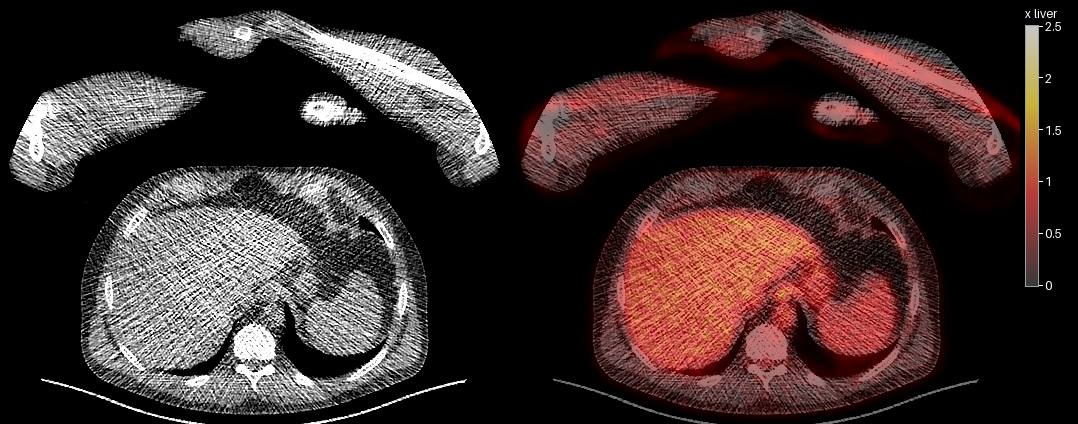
18F-FDG PET/CT, axial slice; left: CT; right: fused PET/CT.
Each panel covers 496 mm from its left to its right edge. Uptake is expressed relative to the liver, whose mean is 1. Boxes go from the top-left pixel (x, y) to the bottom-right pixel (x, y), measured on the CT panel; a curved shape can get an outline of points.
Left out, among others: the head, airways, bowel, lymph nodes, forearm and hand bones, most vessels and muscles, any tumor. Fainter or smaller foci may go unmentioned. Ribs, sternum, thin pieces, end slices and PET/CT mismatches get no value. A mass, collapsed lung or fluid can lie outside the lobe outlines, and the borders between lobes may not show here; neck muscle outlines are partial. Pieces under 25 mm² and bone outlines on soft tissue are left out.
Level of the lung bases and upper abdomen.
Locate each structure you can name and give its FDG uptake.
The liver is at (114, 208) to (305, 366), here 1.1 times the whole liver's mean. Left lower lobe outline (285, 301) (295, 317) (299, 336) (323, 352) (348, 355) (372, 349) (380, 341) (384, 340) (384, 343) (367, 362) (342, 374) (306, 374) (291, 362) (282, 343) (286, 329): mean uptake 0.2 times the liver's. Right lower lobe at outline (236, 320) (224, 354) (213, 368) (203, 374) (189, 376) (168, 371) (187, 369) (212, 357). Left upper lobe at (359, 217) to (378, 233). The spleen is at (308, 275) to (381, 351), mean uptake 0.8 times the liver's. Stomach: (300, 275) to (310, 288). Aorta, (262, 304) to (284, 326), mean uptake 0.9 times the liver's. Inferior vena cava at (236, 294) to (244, 303). Left deep back muscles, (259, 375) to (309, 401), mean uptake 0.2 times the liver's. The right deep back muscles are at (198, 373) to (249, 401), mean uptake 0.3 times the liver's. Left humerus, (474, 126) to (489, 154), mean uptake 0.4 times the liver's. Right humerus, (23, 103) to (47, 161), mean uptake 0.2 times the liver's. Vertebra (235, 324) to (274, 358) and (236, 367) to (274, 388): mean uptake 0.6 times the liver's. The right ribs are at (124, 216) to (143, 235) and (105, 278) to (112, 308) and (121, 347) to (143, 369) and (189, 375) to (209, 385). Left ribs at (376, 222) to (394, 248) and (398, 285) to (406, 314) and (347, 352) to (385, 380) and (294, 373) to (311, 385).